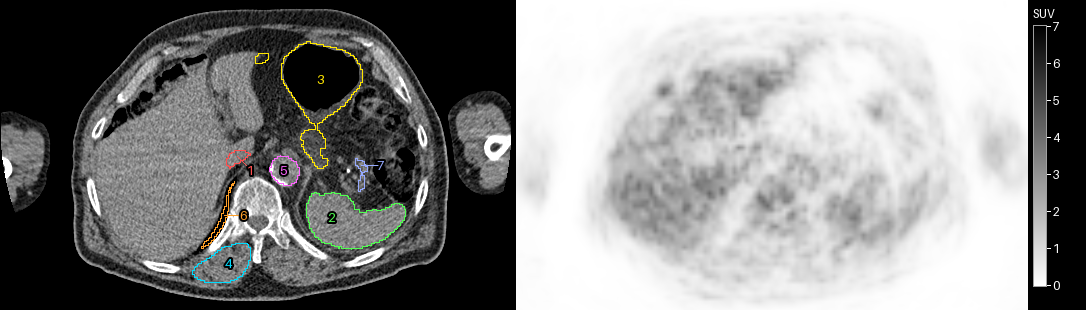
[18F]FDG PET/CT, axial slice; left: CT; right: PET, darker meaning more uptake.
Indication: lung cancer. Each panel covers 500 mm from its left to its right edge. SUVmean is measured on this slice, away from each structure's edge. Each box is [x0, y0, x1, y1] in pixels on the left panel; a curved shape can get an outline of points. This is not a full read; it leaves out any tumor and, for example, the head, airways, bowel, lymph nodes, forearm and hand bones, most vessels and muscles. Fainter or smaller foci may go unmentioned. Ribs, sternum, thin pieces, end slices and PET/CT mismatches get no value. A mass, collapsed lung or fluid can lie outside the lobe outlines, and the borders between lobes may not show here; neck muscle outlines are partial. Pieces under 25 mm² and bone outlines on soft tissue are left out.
Lower chest and upper abdomen.
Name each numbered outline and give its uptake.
1: inferior vena cava, SUVmean about 1.9, similar to the liver
2: spleen, SUVmean about 2.2, similar to the liver
3: stomach, SUVmean about 0.3, well below the liver
4: right deep back muscles, SUVmean about 1.1
5: aorta, SUVmean about 1.8, below the liver
6: right lower lobe
7: pancreas
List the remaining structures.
Liver: [95, 67, 253, 260] and [209, 52, 262, 132]; SUVmean about 2.2
Portal and splenic vein: [223, 115, 233, 134] and [341, 181, 354, 192]
Left deep back muscles: [264, 244, 320, 280]; SUVmean about 1.0
Left humerus: [484, 135, 510, 160]; SUVmean about 0.9
Right humerus: [5, 160, 11, 174]
Vertebrae (parts of two levels): [229, 178, 288, 248] and [252, 238, 260, 262]; SUVmean about 2.5
Right ribs: [118, 93, 122, 100] and [92, 118, 105, 137] and [87, 178, 99, 214] and outline 229,215 235,221 229,235 213,251 208,251 209,246 223,229 and [143, 261, 177, 271]
Left ribs: [397, 78, 410, 100] and [418, 126, 425, 145] and [417, 178, 427, 211] and outline 285,214 293,230 309,244 327,255 325,259 314,256 283,228 281,222 and [346, 247, 384, 265]